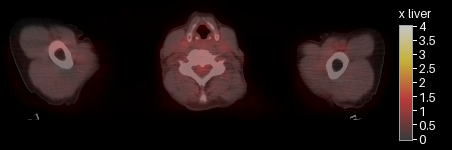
FDG PET/CT, axial view; fused image.
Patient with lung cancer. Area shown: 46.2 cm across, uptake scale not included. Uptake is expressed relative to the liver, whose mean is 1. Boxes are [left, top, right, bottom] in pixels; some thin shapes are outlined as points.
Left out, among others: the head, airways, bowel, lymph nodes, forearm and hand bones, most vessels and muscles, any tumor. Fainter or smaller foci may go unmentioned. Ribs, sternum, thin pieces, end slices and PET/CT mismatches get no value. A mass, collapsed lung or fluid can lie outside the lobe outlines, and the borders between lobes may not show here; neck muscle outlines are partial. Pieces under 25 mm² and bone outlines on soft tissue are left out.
The slice passes through the middle of the neck.
Anatomy and uptake:
- Left deep back muscles (part): [208, 79, 225, 95]; mean uptake 0.5 times the liver's
- Right deep back muscles (part): [179, 81, 194, 94]
- Left humerus: [327, 52, 348, 78]; mean uptake 0.2 times the liver's
- Right humerus: [49, 41, 71, 68]; mean uptake 0.3 times the liver's
- Cervical vertebrae (parts of three levels): [193, 50, 206, 54] and [179, 52, 224, 85] and [201, 96, 205, 100]